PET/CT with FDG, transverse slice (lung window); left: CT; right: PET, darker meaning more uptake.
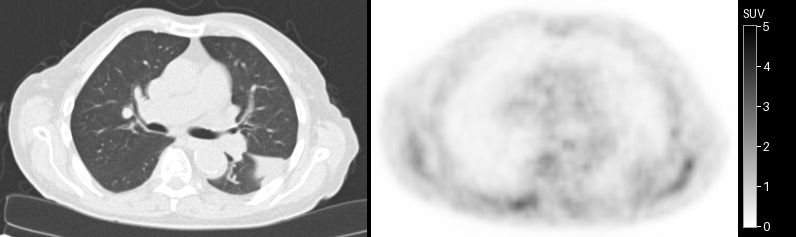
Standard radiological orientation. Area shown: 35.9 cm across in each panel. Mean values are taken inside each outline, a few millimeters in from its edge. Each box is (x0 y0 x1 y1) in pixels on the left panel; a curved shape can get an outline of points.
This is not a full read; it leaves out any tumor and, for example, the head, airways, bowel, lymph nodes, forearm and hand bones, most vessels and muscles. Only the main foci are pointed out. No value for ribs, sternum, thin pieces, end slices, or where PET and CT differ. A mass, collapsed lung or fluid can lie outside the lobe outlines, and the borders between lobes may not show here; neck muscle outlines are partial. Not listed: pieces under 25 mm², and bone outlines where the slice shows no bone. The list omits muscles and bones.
Thoracic level.
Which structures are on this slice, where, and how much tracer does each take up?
Anatomy and uptake:
- Left lower lobe: (207 153 260 194) and (226 154 232 166)
- Right lower lobe: (93 134 174 192); SUVmean about 0.4
- Left upper lobe: (200 36 297 158); SUVmean about 0.3
- Right upper lobe: (70 31 189 176); SUVmean about 0.3
- Aorta: (163 59 196 93) and (195 142 225 175); SUVmean about 1.1
- Pulmonary artery: (144 63 226 125) and (227 137 242 152); SUVmean about 1.0
Focal uptake in the chest, left of the midline, next to the left scapula, at (315 162 319 168): peak SUV 3.0 in this picture. Focal uptake in the right deep back muscles, at (143 201 156 208): peak SUV 3.0 in this picture.